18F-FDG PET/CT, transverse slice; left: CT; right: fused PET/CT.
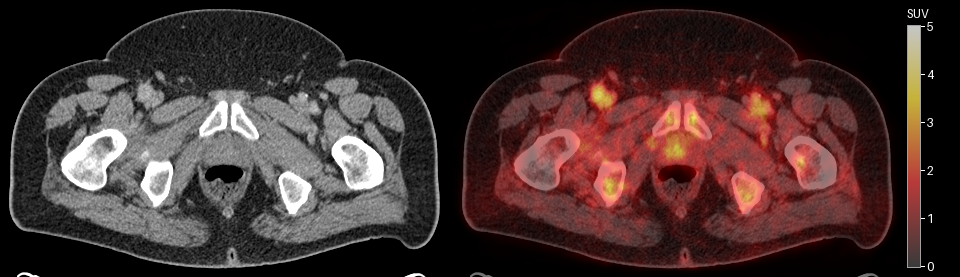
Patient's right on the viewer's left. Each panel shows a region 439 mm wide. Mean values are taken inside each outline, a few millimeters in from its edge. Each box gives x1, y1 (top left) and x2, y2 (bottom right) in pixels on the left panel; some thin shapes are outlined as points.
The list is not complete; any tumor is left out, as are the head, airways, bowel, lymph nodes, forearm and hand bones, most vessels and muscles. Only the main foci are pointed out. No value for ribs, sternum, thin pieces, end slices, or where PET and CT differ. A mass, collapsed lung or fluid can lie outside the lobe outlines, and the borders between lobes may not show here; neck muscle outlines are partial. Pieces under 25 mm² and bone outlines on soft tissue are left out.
Pelvis.
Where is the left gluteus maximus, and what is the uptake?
At x1=259 y1=191 x2=401 y2=241; SUVmean 0.7.
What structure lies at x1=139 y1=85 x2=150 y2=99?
Right femoral artery.
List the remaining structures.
Right ischium: x1=142 y1=160 x2=171 y2=205; SUVmean 2.3
Right iliopsoas: x1=103 y1=92 x2=133 y2=124; SUVmean 0.9
Left pubic bone: x1=231 y1=100 x2=258 y2=141; SUVmean 2.4
Left iliopsoas: x1=325 y1=109 x2=348 y2=136; SUVmean 1.2
Right gluteus maximus: x1=52 y1=188 x2=205 y2=245; SUVmean 0.7
Right femur: x1=62 y1=129 x2=127 y2=190; SUVmean 0.9
Right pubic bone: x1=200 y1=100 x2=227 y2=136; SUVmean 2.3
Left femur: x1=331 y1=136 x2=383 y2=189; SUVmean 1.2
Right femoral vein: x1=151 y1=92 x2=161 y2=101
Left ischium: x1=279 y1=171 x2=310 y2=213; SUVmean 2.3